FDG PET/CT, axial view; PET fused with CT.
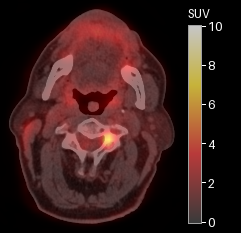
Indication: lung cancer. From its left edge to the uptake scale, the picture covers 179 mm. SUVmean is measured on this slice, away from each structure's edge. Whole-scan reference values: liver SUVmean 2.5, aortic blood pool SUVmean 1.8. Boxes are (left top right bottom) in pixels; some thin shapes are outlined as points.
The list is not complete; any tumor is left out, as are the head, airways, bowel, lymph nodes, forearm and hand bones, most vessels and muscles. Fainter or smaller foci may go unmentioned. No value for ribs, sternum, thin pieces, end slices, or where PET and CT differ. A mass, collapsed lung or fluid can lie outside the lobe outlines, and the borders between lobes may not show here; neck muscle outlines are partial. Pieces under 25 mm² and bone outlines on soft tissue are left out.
Level of the upper cervical spine.
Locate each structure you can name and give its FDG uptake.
On this slice:
- Cervical vertebra: outline 90,118 104,126 118,124 126,129 126,133 118,138 118,145 105,152 98,161 92,176 90,172 95,163 92,153 104,143 105,137 103,134 89,137 79,131 78,124 and outline 62,124 66,124 66,131 74,134 78,145 86,152 83,162 77,152 71,148 65,148 65,134 56,133 56,127 and (79 169 83 174); mean SUV 1.7 outside the focus
There is a focus of increased uptake at the edge of the spine (SUV up to 6.8 here), at (101 132 114 146). Focal uptake at the level of the upper neck, over 4 cm in front of the spine, near the midline, at (90 27 104 36): SUV up to 3.8 here. A focus of increased uptake lies at the level of the upper neck, over 4 cm in front of the spine, at (108 35 118 40); SUV up to 3.5 here.